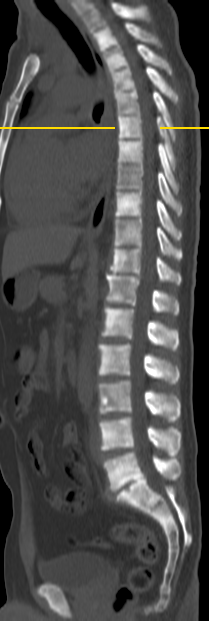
Sagittal CT along the spine; the yellow line, broken over the vertebra, marks the level of the next picture.
The line runs through the body of T6.
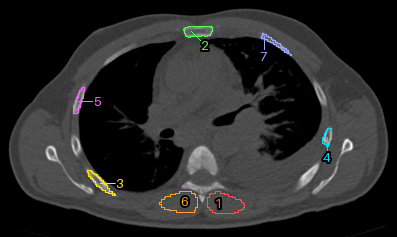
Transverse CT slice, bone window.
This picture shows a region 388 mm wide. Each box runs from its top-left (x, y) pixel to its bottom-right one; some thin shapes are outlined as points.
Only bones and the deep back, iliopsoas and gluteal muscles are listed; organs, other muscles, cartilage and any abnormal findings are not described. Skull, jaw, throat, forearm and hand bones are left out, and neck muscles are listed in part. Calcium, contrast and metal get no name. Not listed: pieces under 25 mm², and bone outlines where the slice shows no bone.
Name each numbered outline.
1: left deep back muscles
2: sternum
3: right 6th rib
4: left 5th rib
5: right 4th rib
6: right deep back muscles
7: left 3rd rib
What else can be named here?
Part of T5: (199, 195) to (204, 201)
T6 vertebra: (186, 147) to (216, 175) and (182, 181) to (224, 194)
Left 4th rib: (313, 82) to (326, 106)
Left 6th rib: (295, 164) to (318, 190)
Right 3rd rib: (102, 47) to (131, 66)
Right 5th rib: (72, 136) to (80, 156)
Left scapula: outline (346, 138) (352, 142) (351, 150) (340, 157) (332, 178) (317, 192) (313, 193) (320, 182) (333, 172) (342, 143)
Right scapula: outline (49, 145) (55, 148) (57, 156) (68, 174) (76, 182) (89, 187) (92, 193) (88, 193) (74, 184) (57, 162) (47, 158) (45, 149)